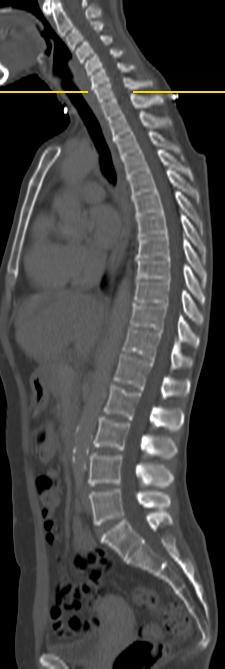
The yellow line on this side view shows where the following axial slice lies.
The line crosses the C7 vertebral body.
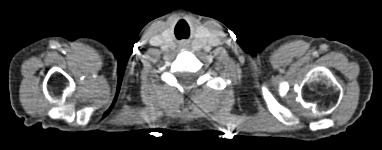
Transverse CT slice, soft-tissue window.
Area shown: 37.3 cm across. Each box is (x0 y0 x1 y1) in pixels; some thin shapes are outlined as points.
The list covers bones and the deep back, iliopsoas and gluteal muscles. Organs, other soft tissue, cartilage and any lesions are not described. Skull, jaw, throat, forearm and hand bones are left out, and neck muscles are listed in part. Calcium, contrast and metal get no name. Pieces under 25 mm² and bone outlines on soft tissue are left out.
C7 vertebra at outline 182,52 192,53 202,65 196,71 171,71 170,65 164,67 164,71 172,75 182,87 180,91 175,85 165,82 162,73 156,70 163,64 173,63. Part of T1: (197 75 224 89). Left clavicle: outline 261,87 264,87 290,112 294,119 292,122 286,123 280,120 269,110 262,96. The right clavicle is at (76 107 95 124). Left humerus: (295 66 342 115). The right humerus is at (42 67 75 108). Left scapula: (311 117 331 130) and (278 83 287 97). Right scapula: (48 105 74 121). Left deep back muscles at (193 89 216 114). The right deep back muscles are at (154 87 179 111).